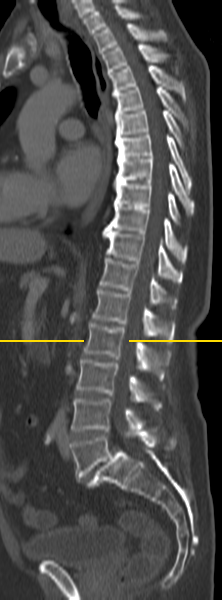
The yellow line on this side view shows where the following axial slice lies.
The line runs through the body of L2.
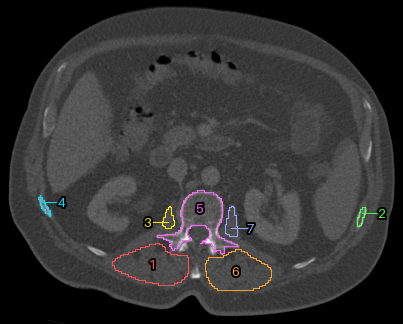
Transverse CT slice, bone window.
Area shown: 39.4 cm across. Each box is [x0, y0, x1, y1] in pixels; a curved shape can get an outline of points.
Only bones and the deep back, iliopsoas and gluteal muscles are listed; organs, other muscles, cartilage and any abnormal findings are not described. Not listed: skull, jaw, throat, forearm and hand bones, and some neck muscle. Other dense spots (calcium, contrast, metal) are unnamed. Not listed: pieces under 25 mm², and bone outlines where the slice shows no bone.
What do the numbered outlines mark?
1: right deep back muscles
2: left 11th rib
3: right psoas
4: right 11th rib
5: L2 vertebra
6: left deep back muscles
7: left psoas
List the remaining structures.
Part of L1: [191, 267, 199, 277] and [180, 243, 187, 250]
Left 10th rib: [365, 146, 370, 160]
Left 12th rib: [294, 258, 314, 266]
Right 10th rib: [43, 121, 53, 134]
Right 12th rib: [88, 246, 105, 254]